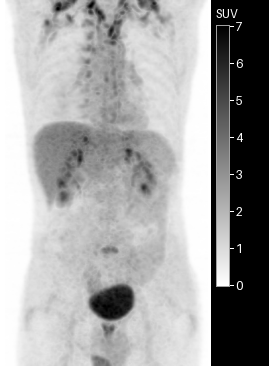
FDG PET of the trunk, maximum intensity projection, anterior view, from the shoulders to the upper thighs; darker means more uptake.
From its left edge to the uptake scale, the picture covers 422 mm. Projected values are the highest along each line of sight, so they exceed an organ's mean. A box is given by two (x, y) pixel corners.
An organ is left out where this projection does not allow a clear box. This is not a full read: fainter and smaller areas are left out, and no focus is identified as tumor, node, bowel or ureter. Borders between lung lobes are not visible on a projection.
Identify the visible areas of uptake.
| Structure | Location | Uptake |
|---|---|---|
| liver | (31, 122)-(147, 206) | projected value about SUV 3.1 |
| spleen | (131, 129)-(176, 179) | projected value about SUV 2.2 |
| right kidney | (48, 134)-(90, 207) | peak SUV 6.2 in this picture |
| left kidney | (116, 136)-(158, 198) | peak SUV 6.0 in this picture |
| urinary bladder | (88, 284)-(134, 321) | peak over SUV 7, where the scale ends |
There is a focus of increased uptake in the lower neck or upper chest, right of the midline (peak over SUV 7, where the scale ends), at (52, 0)-(76, 13). Focal uptake in the lower neck, right of the midline, at (85, 0)-(105, 23): peak over SUV 7, where the scale ends. A focus of increased uptake lies in the chest, near the midline, at (106, 19)-(121, 39); peak SUV 6.4 in this picture. Focal uptake in the lower neck, left of the midline, at (137, 0)-(158, 12): peak SUV 6.1 in this picture. A focus of increased uptake lies in the chest, left of the midline, at (108, 40)-(115, 45); peak SUV 5.1 in this picture. A focus of increased uptake lies in the lower neck, left of the midline, at (117, 0)-(125, 6); peak SUV 4.8 in this picture.